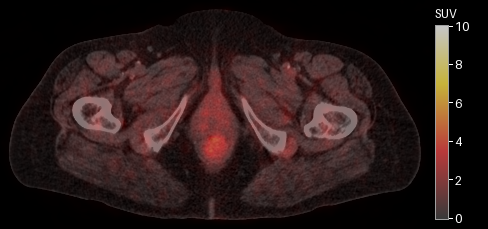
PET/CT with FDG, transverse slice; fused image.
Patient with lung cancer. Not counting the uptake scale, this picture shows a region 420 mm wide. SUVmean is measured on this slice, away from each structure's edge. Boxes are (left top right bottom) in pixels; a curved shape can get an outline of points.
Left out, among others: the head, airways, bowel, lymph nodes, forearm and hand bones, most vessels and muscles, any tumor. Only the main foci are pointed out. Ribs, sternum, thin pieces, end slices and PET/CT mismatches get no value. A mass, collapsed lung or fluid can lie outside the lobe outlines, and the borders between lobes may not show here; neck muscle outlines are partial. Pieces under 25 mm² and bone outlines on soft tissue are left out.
Pelvis.
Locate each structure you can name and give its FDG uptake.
On this slice:
- Left gluteus maximus: (246 145 367 205); SUVmean about 0.6
- Right gluteus maximus: (61 138 183 204); SUVmean about 0.6
- Left iliopsoas: (309 95 319 104)
- Left inferior pubic (ischiopubic) ramus and ischium: outline 242,97 264,125 286,134 280,153 271,152 262,144 242,109; SUVmean about 0.9
- Right inferior pubic (ischiopubic) ramus and ischium: outline 184,96 186,102 175,126 155,152 147,145 144,133 168,119; SUVmean about 1.1
- Left femur: (304 102 357 139); SUVmean about 1.0
- Right femur: (72 97 119 132); SUVmean about 1.0